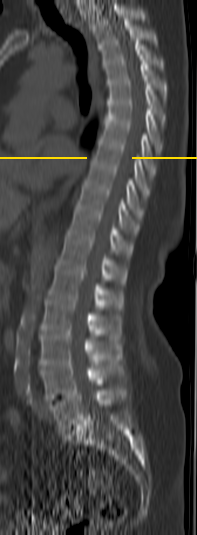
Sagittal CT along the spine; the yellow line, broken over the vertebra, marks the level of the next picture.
The line crosses the T8 vertebral body.
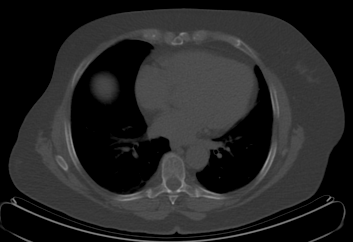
Transverse CT slice, bone window.
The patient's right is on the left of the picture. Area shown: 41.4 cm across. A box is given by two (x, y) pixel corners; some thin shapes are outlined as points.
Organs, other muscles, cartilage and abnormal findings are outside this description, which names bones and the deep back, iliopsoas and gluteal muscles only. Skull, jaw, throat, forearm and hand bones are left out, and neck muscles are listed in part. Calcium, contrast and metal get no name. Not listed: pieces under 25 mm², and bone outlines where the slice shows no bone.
Structures:
- Part of T7: (169, 195)-(177, 203)
- T8: outline (168, 155) (175, 155) (182, 161) (183, 181) (197, 196) (191, 196) (184, 191) (163, 191) (149, 197) (151, 191) (163, 181) (162, 163)
- Left rib 5: (235, 40)-(254, 56)
- Left rib 6: (271, 87)-(278, 117)
- Left rib 7: outline (273, 143) (276, 145) (272, 161) (264, 176) (256, 183)
- Left rib 8: (194, 185)-(224, 198)
- Right rib 6: (71, 61)-(88, 87)
- Right rib 7: outline (65, 122) (68, 123) (69, 126) (70, 140) (79, 164) (79, 171) (69, 152) (65, 134)
- Right rib 8: (116, 188)-(149, 200)
- Sternum: (171, 36)-(183, 44)
- Right scapula: (56, 156)-(67, 169)
- Left paraspinal muscles: (178, 196)-(214, 211)
- Right paraspinal muscles: (134, 196)-(168, 213)